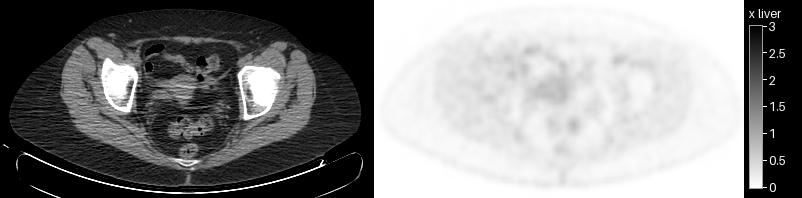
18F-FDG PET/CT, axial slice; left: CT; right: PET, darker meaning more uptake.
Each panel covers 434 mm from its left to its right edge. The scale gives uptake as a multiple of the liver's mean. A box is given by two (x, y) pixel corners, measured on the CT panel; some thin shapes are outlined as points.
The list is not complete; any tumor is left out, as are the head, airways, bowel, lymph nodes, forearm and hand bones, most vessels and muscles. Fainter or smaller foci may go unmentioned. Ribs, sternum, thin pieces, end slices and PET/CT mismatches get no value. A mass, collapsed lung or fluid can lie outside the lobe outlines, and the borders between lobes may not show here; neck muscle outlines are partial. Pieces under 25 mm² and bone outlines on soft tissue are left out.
Pelvis.
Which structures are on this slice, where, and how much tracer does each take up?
| Structure | Location | Uptake |
|---|---|---|
| left external iliac or femoral artery | (246, 54)-(252, 59) | - |
| right external iliac or femoral artery | (127, 52)-(132, 57) | - |
| left external iliac or femoral vein | (237, 58)-(246, 66) | - |
| right external iliac or femoral vein | (132, 56)-(140, 66) | - |
| left gluteus maximus | outline (306, 110) (307, 120) (297, 132) (261, 145) (231, 161) (212, 162) (215, 155) (255, 129) (280, 122) | mean uptake 0.3 times the liver's |
| right gluteus maximus | outline (67, 101) (124, 129) (161, 155) (165, 163) (157, 164) (136, 157) (84, 133) (73, 122) | mean uptake 0.3 times the liver's |
| left gluteus medius | (281, 69)-(311, 118) | mean uptake 0.3 times the liver's |
| right gluteus medius | (62, 58)-(94, 111) | mean uptake 0.3 times the liver's |
| left gluteus minimus | (274, 64)-(296, 111) | - |
| right gluteus minimus | outline (86, 59) (91, 62) (94, 75) (108, 105) (96, 98) (85, 78) (83, 67) | - |
| left iliopsoas | (250, 47)-(280, 66) | mean uptake 0.3 times the liver's |
| right iliopsoas | (96, 42)-(131, 65) | mean uptake 0.4 times the liver's |
| left ilium and acetabulum | (238, 66)-(278, 119) | mean uptake 0.3 times the liver's |
| right ilium and acetabulum | (101, 59)-(136, 112) | mean uptake 0.4 times the liver's |
| coccyx or lowest sacrum | (171, 159)-(198, 165) | - |
| left femur | (252, 77)-(275, 98) | - |